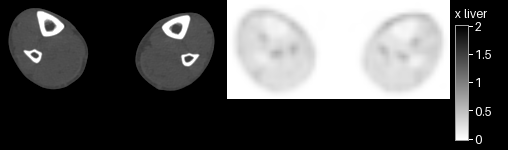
FDG PET/CT, axial slice (bone window); CT on the left, PET in inverted gray scale on the right.
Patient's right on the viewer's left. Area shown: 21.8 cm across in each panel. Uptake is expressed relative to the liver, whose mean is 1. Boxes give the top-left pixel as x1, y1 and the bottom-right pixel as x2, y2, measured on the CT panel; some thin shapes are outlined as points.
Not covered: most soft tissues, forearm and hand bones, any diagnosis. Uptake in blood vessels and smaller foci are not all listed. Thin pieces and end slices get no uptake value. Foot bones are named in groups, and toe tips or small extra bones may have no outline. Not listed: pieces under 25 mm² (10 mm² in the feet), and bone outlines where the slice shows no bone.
The slice passes through the lower legs.
Left fibula at x1=181 y1=52 x2=198 y2=66. The right fibula is at x1=24 y1=48 x2=42 y2=63. Left tibia, x1=162 y1=14 x2=190 y2=39, about 0.1 x liver. The right tibia is at x1=36 y1=10 x2=64 y2=37, about 0.1 x liver.